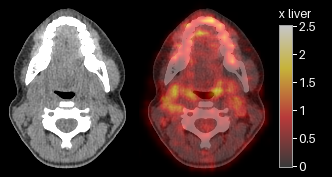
[18F]FDG PET/CT, transverse slice; CT on the left, PET fused with CT on the right.
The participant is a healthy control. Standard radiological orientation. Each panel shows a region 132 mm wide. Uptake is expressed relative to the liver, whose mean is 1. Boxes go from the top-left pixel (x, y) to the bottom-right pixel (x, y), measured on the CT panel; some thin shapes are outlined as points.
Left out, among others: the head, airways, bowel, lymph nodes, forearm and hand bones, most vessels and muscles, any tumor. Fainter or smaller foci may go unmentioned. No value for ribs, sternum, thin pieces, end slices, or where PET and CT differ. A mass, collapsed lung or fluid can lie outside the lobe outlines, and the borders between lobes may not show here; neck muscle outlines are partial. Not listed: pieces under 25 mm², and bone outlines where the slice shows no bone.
Level of the upper cervical spine.
The cervical vertebrae (parts of two levels) are at (61, 102) to (72, 106) and (42, 108) to (90, 147).
There is a focus of increased uptake at the level of the upper neck, left of the midline, in front of the spine (peak uptake 1.9 times the liver's mean), at (73, 87) to (83, 95). Focal uptake at the level of the upper neck, right of the midline, in front of the spine, at (32, 85) to (38, 96): peak uptake 1.7 times the liver's mean. There is a focus of increased uptake at the level of the upper neck, right of the midline, in front of the spine (peak uptake 1.6 times the liver's mean), at (48, 90) to (54, 97).